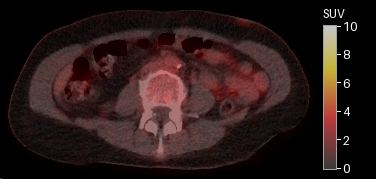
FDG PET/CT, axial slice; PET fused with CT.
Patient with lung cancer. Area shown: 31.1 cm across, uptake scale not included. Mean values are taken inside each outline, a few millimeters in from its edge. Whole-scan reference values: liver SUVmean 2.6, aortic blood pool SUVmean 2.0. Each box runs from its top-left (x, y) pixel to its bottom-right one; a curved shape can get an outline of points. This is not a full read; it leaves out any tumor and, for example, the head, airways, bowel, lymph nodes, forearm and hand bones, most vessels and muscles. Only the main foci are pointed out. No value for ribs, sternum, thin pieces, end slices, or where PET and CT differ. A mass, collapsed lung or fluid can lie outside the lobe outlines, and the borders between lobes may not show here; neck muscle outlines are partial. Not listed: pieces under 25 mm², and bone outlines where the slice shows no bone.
Abdomen.
Liver: (54, 62) to (71, 103). Aorta at (167, 59) to (176, 66). Right common iliac artery at (166, 57) to (172, 61). Left paraspinal muscles, (167, 123) to (220, 155), mean SUV 0.7. Right paraspinal muscles (103, 125) to (155, 155): mean SUV 0.7. Left psoas muscle, (188, 78) to (212, 112), mean SUV 0.8. Right psoas muscle, (116, 81) to (137, 113), mean SUV 0.8. Vertebrae (parts of two levels) (139, 71) to (185, 130) and (146, 122) to (156, 132) and (164, 122) to (175, 133) and (158, 142) to (162, 152): mean SUV 2.1.